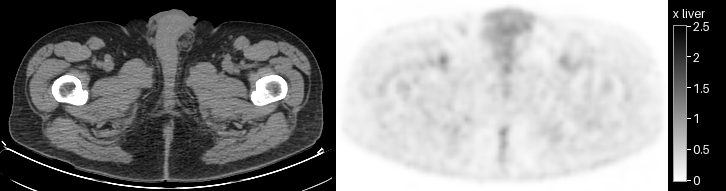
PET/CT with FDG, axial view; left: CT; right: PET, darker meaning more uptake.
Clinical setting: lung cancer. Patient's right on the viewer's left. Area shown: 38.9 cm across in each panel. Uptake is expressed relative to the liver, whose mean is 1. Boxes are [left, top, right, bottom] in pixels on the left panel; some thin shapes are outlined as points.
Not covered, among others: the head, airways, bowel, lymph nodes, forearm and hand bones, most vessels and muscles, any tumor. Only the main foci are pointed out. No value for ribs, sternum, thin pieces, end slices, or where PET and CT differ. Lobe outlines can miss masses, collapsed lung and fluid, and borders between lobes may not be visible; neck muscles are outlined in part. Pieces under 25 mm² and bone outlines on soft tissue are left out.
Level of the upper thighs, below the pelvic bones.
Anatomy and uptake:
Left gluteus maximus: [205, 115, 290, 163]; mean uptake 0.3 times the liver's
Right gluteus maximus: [47, 119, 127, 160]; mean uptake 0.3 times the liver's
Left femur: [251, 75, 287, 104]; mean uptake 0.3 times the liver's
Right femur: [51, 75, 87, 104]; mean uptake 0.4 times the liver's